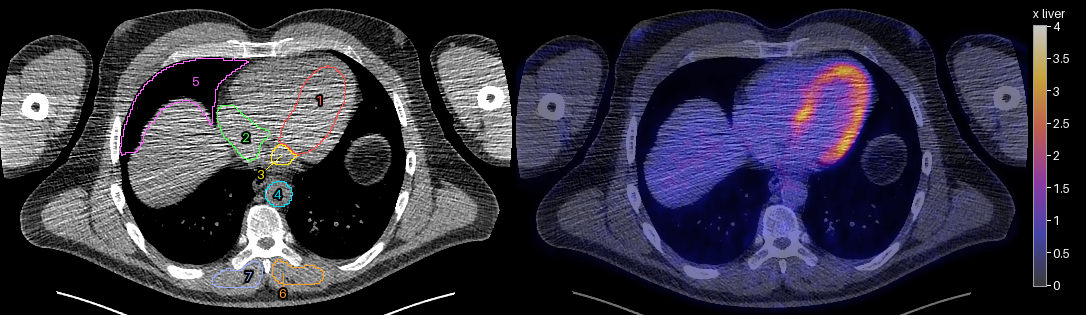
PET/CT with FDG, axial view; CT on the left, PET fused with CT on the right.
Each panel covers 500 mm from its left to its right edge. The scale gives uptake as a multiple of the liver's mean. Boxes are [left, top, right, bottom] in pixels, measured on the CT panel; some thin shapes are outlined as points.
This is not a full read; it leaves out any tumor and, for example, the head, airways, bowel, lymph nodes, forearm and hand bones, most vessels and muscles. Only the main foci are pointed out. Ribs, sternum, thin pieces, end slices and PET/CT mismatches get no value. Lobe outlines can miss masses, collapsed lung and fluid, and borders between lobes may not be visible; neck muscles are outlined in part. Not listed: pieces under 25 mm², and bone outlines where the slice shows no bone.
Level of the lung bases and upper abdomen.
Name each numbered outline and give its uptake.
1: left ventricle, mean uptake 1.3 times the liver's
2: right atrium, mean uptake 0.9 times the liver's
3: left atrium, mean uptake 0.9 times the liver's
4: aorta, mean uptake 0.8 times the liver's
5: right middle lobe, mean uptake 0.1 times the liver's
6: left deep back muscles, mean uptake 0.3 times the liver's
7: right deep back muscles, mean uptake 0.4 times the liver's
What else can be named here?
Liver: [133, 106, 215, 200]; mean uptake on this slice 0.9 times the whole liver's mean
Left lower lobe: [287, 135, 404, 258]; mean uptake 0.3 times the liver's
Right lower lobe: [120, 153, 254, 264]; mean uptake 0.3 times the liver's
Left upper lobe: outline 330,50 349,56 374,76 397,113 401,134 367,140 354,148 335,152 361,108 362,93 355,73; mean uptake 0.2 times the liver's
Myocardium: outline 324,57 340,60 353,74 354,103 336,144 322,158 304,161 298,156 314,150 328,136 345,103 343,74 328,64 315,69 300,87 296,103 283,120 277,138 272,135 272,119 295,77 312,62; mean uptake 2.3 times the liver's
Right ventricle: [231, 60, 311, 129]; mean uptake 0.8 times the liver's
Left humerus: [477, 85, 504, 110]; mean uptake 0.2 times the liver's
Right humerus: [21, 93, 48, 120]; mean uptake 0.2 times the liver's
Sternum: [240, 42, 278, 56]
Vertebrae (parts of two levels): [232, 205, 300, 269] and [263, 261, 270, 272]; mean uptake 0.6 times the liver's
Right ribs: [111, 117, 119, 161] and [111, 184, 123, 210] and [127, 224, 145, 250] and [240, 236, 245, 243] and [167, 265, 200, 278]
Left ribs: [394, 94, 405, 124] and [406, 151, 414, 173] and [395, 193, 407, 220] and [286, 234, 291, 242] and outline 378,244 382,244 379,252 364,266 359,269 341,269 340,267 356,262 363,254